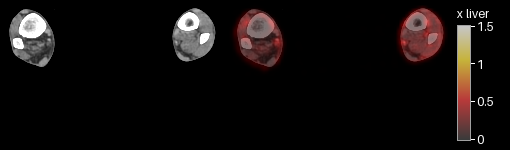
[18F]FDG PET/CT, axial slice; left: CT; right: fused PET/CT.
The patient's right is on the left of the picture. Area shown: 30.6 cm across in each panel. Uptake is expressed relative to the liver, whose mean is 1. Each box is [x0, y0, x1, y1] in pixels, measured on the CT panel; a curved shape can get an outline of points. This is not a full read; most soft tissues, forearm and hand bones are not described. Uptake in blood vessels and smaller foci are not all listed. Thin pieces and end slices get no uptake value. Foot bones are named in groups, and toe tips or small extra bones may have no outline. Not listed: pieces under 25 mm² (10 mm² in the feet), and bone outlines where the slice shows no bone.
The slice passes through the lower legs.
Left fibula at [200, 33, 209, 43]. Right fibula: [13, 38, 23, 48]. Left tibia [178, 12, 199, 30]: mean uptake 0.1 times the liver's. The right tibia is at [19, 13, 45, 37], mean uptake 0.1 times the liver's.